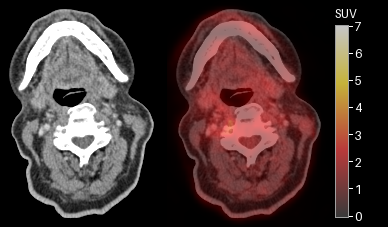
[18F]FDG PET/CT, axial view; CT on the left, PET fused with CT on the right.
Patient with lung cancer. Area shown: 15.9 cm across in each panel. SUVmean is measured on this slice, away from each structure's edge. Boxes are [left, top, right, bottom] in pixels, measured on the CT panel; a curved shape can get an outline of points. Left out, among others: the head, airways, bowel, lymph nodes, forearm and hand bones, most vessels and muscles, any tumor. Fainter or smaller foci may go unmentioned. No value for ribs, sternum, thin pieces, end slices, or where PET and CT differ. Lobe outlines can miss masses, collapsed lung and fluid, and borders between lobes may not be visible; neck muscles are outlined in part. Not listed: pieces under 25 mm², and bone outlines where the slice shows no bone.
Level of the upper cervical spine.
Outlined structures:
Cervical vertebrae (parts of two levels): [55, 104, 109, 166] and [75, 110, 84, 117]; SUVmean about 1.8